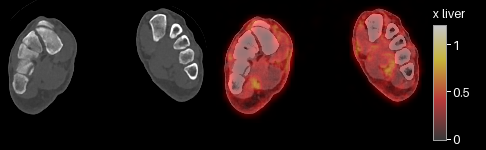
PET/CT with FDG, transverse slice (bone window); left: CT; right: fused PET/CT.
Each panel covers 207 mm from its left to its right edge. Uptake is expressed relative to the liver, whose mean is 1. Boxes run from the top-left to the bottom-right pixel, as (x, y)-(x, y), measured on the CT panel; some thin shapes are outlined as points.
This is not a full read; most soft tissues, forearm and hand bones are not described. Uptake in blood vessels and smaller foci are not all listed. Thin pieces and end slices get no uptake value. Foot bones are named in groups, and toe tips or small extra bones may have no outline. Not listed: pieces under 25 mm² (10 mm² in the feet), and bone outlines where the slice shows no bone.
The slice passes through the ankles or feet.
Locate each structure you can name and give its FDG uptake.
Outlined structures:
Left metatarsal bones: outline (154, 14) (166, 15) (168, 23) (178, 23) (189, 37) (198, 64) (195, 79) (188, 77) (184, 64) (179, 62) (179, 51) (173, 47) (169, 27) (158, 42) (151, 37) (150, 18); mean uptake 0.2 times the liver's
Right tarsal and metatarsal bones: (13, 20)-(63, 93); mean uptake 0.1 times the liver's